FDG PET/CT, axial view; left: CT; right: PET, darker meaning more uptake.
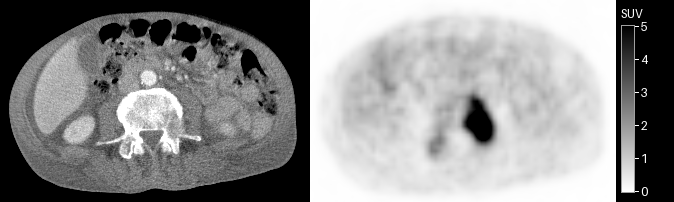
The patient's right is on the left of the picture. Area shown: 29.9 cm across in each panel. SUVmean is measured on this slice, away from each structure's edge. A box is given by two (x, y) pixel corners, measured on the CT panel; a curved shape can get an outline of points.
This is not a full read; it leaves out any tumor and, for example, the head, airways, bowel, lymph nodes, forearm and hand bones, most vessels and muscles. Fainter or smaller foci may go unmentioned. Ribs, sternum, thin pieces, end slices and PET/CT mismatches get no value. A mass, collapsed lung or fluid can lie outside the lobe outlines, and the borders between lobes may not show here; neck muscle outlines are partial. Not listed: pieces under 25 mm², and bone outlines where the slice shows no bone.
The slice passes through the abdomen.
| Structure | Location | Uptake |
|---|---|---|
| gallbladder | (77, 39)-(99, 72) | SUVmean about 1.5, similar to the liver |
| right kidney | (65, 116)-(94, 141) | - |
| liver | (34, 44)-(85, 132) | SUVmean about 1.4 |
| aorta | (140, 70)-(156, 84) | - |
| inferior vena cava | (118, 75)-(137, 92) | SUVmean about 1.0, below the liver |
| left deep back muscles | (161, 146)-(220, 186) | SUVmean about 0.6 |
| right deep back muscles | (88, 154)-(148, 190) | SUVmean about 0.6 |
| left psoas | (180, 92)-(199, 128) | SUVmean about 0.6 |
| right psoas | (98, 99)-(119, 137) | SUVmean about 0.5 |
| vertebrae (parts of two levels) | (97, 88)-(201, 157) and (163, 142)-(170, 151) and (134, 144)-(142, 154) | SUVmean about 1.6 away from the focus |
A focus of increased uptake lies in the spine, at (155, 98)-(182, 141); peak over SUV 5, where the scale ends.